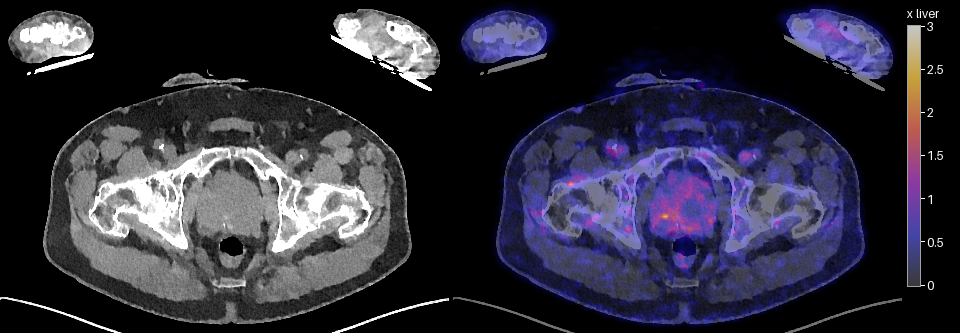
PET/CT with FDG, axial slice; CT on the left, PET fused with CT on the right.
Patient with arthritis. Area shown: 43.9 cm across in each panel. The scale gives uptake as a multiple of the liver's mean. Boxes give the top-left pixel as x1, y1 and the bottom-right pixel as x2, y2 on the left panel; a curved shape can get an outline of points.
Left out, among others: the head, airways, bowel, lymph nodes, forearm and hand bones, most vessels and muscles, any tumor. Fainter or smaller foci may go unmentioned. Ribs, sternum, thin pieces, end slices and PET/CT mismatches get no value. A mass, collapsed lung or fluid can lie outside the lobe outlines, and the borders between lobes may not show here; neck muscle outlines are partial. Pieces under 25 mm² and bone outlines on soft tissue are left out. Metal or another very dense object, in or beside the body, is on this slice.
Pelvis.
[{"structure": "left femoral artery", "location": "x1=300 y1=150 x2=308 y2=160"}, {"structure": "right femoral artery", "location": "x1=154 y1=139 x2=164 y2=149"}, {"structure": "left femoral vein", "location": "x1=286 y1=151 x2=299 y2=164"}, {"structure": "right femoral vein", "location": "x1=163 y1=145 x2=174 y2=156"}, {"structure": "left gluteus maximus", "location": "x1=257 y1=230 x2=384 y2=301", "uptake": "mean uptake 0.2 times the liver's"}, {"structure": "right gluteus maximus", "location": "x1=77 y1=230 x2=201 y2=300", "uptake": "mean uptake 0.2 times the liver's"}, {"structure": "left iliopsoas", "location": "x1=314 y1=154 x2=341 y2=181", "uptake": "mean uptake 0.3 times the liver's"}, {"structure": "right iliopsoas", "location": "x1=118 y1=148 x2=148 y2=170", "uptake": "mean uptake 0.2 times the liver's"}, {"structure": "left acetabulum, ischium and pubic bone", "location": "outline 238,146 262,152 290,179 297,181 289,190 286,205 295,207 317,222 318,228 307,232 291,248 272,251 279,228 278,181 272,175 261,178 248,163 236,160", "uptake": "mean uptake 0.5 times the liver's"}, {"structure": "right acetabulum, ischium and pubic bone", "location": "outline 220,146 229,147 231,155 228,160 213,165 202,178 189,174 183,179 180,221 186,248 170,245 140,220 141,216 160,212 175,200 175,192 160,173 176,170 203,147", "uptake": "mean uptake 0.5 times the liver's"}, {"structure": "coccyx or lowest sacrum", "location": "x1=213 y1=278 x2=245 y2=286"}, {"structure": "left femur", "location": "x1=293 y1=183 x2=371 y2=238", "uptake": "mean uptake 0.2 times the liver's"}, {"structure": "right femur", "location": "x1=87 y1=172 x2=169 y2=237", "uptake": "mean uptake 0.2 times the liver's"}]